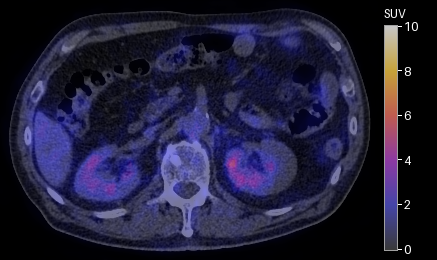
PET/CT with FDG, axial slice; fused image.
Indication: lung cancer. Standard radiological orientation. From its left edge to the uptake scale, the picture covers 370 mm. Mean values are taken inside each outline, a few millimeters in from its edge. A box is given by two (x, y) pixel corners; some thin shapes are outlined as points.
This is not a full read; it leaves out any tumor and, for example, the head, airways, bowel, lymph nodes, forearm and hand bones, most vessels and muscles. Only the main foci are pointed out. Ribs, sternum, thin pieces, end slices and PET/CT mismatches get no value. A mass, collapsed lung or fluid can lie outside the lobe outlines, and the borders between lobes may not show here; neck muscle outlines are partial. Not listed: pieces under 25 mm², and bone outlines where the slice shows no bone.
Abdomen.
Left adrenal: (224, 129)-(237, 134). The left kidney is at (225, 140)-(297, 194), mean SUV 1.9. Right kidney, (75, 144)-(140, 200), mean SUV 2.4. Liver (33, 112)-(70, 185): mean SUV 1.8. The pancreas is at (142, 96)-(174, 120), mean SUV 1.0. Aorta (182, 110)-(209, 137): mean SUV 1.7. IVC: (145, 126)-(155, 134). Left paraspinal muscles, (195, 204)-(257, 236), mean SUV 0.7. The right paraspinal muscles are at (110, 209)-(180, 236), mean SUV 0.7. Right psoas muscle: (153, 178)-(157, 185). The vertebra is at (153, 141)-(217, 236), mean SUV 1.4. Right ribs at (31, 81)-(43, 100) and (25, 127)-(30, 143) and (47, 187)-(63, 203) and (95, 209)-(126, 217). Left ribs at (342, 86)-(354, 94) and (350, 116)-(355, 132) and (332, 166)-(340, 183) and (267, 207)-(291, 214).
Increased uptake in or close to the left kidney lies at (228, 159)-(235, 167); SUV up to 4.9 here.